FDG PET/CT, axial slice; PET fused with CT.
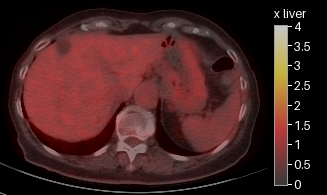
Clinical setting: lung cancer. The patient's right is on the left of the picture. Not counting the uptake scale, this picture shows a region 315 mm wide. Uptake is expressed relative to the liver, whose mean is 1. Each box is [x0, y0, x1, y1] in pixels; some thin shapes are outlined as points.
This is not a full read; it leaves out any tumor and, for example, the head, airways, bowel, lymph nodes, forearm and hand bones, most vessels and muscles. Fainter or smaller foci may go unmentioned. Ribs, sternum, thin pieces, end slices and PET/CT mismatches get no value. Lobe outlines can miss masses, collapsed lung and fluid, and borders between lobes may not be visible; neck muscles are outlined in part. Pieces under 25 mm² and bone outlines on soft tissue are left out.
Level of the lung bases and upper abdomen.
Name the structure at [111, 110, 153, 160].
Vertebra.
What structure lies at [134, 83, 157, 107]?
Aorta, about 0.8 x liver.
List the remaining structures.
Right ribs: [35, 39, 48, 50] and [20, 66, 26, 78] and [16, 100, 22, 117] and [43, 144, 58, 155] and [94, 146, 107, 155]
IVC: [112, 88, 124, 96]
Lower lobe of the right lung: outline 113,117 114,127 110,136 88,154 56,150 45,145 33,129 33,126 44,137 56,142 80,143 96,138
Stomach with its contents: [153, 34, 207, 113]; about 0.8 x liver
Left paraspinal muscles: [135, 153, 179, 172]; about 0.4 x liver
Left ribs: [227, 50, 237, 61] and [240, 77, 245, 89] and [239, 105, 245, 119] and [212, 140, 228, 153] and [170, 155, 187, 160]
Lower lobe of the left lung: outline 158,125 166,137 177,148 187,154 176,154 166,150 157,138
Right paraspinal muscles: [86, 153, 126, 168]; about 0.4 x liver
Liver: [24, 33, 166, 141]; mean uptake on this slice 1.0 times the whole liver's mean
Spleen: [182, 92, 239, 151]; about 0.7 x liver